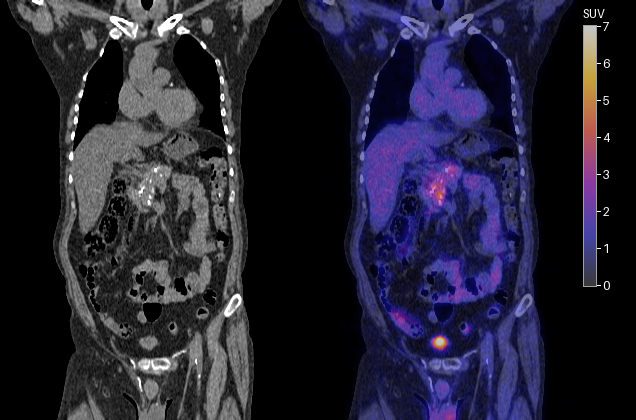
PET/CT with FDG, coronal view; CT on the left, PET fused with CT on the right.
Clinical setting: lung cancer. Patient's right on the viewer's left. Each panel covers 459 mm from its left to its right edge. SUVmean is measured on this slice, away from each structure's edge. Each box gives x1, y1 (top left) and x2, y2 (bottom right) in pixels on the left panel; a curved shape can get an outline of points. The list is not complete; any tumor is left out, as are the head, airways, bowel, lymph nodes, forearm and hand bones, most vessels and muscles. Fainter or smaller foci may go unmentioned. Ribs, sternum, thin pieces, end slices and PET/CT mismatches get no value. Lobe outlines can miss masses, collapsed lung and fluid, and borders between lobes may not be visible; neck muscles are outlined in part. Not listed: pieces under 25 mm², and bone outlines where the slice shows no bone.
The plane lies in the middle of the trunk.
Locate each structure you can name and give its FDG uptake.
Anatomy and uptake:
- Urinary bladder: x1=140 y1=337 x2=156 y2=350; peak above SUV 7, the top of the scale
- Liver: x1=73 y1=122 x2=165 y2=231; SUVmean 1.7
- Left lower lobe: x1=211 y1=129 x2=224 y2=138
- Right lower lobe: outline 91,118 109,119 88,128 74,147 77,124 86,122
- Right middle lobe: x1=79 y1=82 x2=121 y2=123; SUVmean 0.4
- Left upper lobe: x1=174 y1=36 x2=222 y2=130; SUVmean 0.3
- Right upper lobe: x1=85 y1=41 x2=121 y2=89; SUVmean 0.4
- Pancreas: x1=136 y1=161 x2=170 y2=205; SUVmean 2.4
- Stomach: x1=163 y1=133 x2=198 y2=158; SUVmean 0.8
- Left thyroid lobe: x1=148 y1=0 x2=165 y2=18; SUVmean 1.1
- Right thyroid lobe: x1=130 y1=0 x2=147 y2=21; SUVmean 0.9
- Myocardium: outline 169,86 185,88 195,97 196,111 185,125 166,126 157,119 152,101 165,119 171,122 182,120 190,110 188,97 182,93 166,93 164,88; SUVmean 1.1
- Right atrium: x1=117 y1=81 x2=151 y2=121; SUVmean 1.6
- Left ventricle: x1=152 y1=90 x2=189 y2=121; SUVmean 1.8
- Aorta: x1=129 y1=47 x2=158 y2=96; SUVmean 1.6
- Left external iliac or femoral artery: x1=195 y1=334 x2=201 y2=366
- Left external iliac or femoral vein: x1=189 y1=343 x2=195 y2=365
- Portal and splenic vein: x1=116 y1=156 x2=128 y2=162 and x1=144 y1=172 x2=148 y2=175
- Pulmonary artery: x1=154 y1=67 x2=168 y2=83; SUVmean 1.5
- Left iliopsoas: x1=207 y1=307 x2=224 y2=357; SUVmean 1.0
- Left ilium: x1=225 y1=294 x2=240 y2=316; SUVmean 0.8
- Left pubic bone near the pubic tubercle: x1=152 y1=358 x2=168 y2=368; SUVmean 0.9
- Right pubic bone near the pubic tubercle: x1=138 y1=360 x2=149 y2=368
- Left clavicle: x1=158 y1=13 x2=181 y2=35; SUVmean 0.6
- Right clavicle: x1=110 y1=15 x2=137 y2=36; SUVmean 0.9
- Right humerus: x1=32 y1=0 x2=42 y2=5
- Right ribs: x1=110 y1=30 x2=116 y2=36 and x1=100 y1=49 x2=103 y2=55 and x1=83 y1=71 x2=87 y2=80 and x1=79 y1=90 x2=82 y2=96 and x1=75 y1=105 x2=78 y2=111 and x1=74 y1=116 x2=76 y2=123 and x1=71 y1=133 x2=74 y2=140 and x1=69 y1=152 x2=72 y2=160 and x1=69 y1=174 x2=71 y2=183
- Left ribs: x1=176 y1=28 x2=188 y2=35 and x1=200 y1=41 x2=205 y2=48 and x1=214 y1=60 x2=219 y2=65 and x1=219 y1=77 x2=222 y2=83 and x1=220 y1=94 x2=223 y2=100 and x1=221 y1=109 x2=224 y2=115 and x1=224 y1=126 x2=226 y2=132 and x1=227 y1=144 x2=231 y2=153 and x1=230 y1=169 x2=232 y2=173 and x1=230 y1=191 x2=233 y2=200